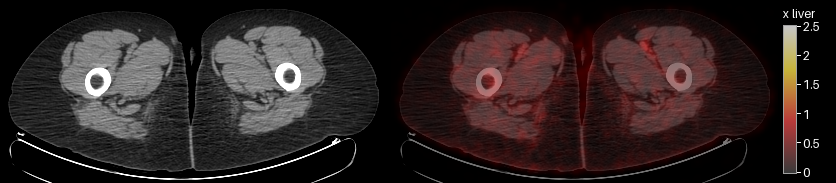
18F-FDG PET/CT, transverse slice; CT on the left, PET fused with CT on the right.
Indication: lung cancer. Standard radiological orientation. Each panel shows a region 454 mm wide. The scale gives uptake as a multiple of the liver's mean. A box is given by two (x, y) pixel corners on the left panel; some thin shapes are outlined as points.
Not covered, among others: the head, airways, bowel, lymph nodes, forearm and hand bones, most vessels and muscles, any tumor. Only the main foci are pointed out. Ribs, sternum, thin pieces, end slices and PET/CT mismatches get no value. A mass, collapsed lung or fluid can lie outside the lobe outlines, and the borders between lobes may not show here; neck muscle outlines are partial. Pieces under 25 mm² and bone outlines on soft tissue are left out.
Level of the upper thighs, below the pelvic bones.
The left gluteus maximus is at (242, 97)-(307, 132), mean uptake 0.3 times the liver's. The right gluteus maximus is at (77, 104)-(142, 137), mean uptake 0.3 times the liver's. The left femur is at (275, 63)-(300, 90), mean uptake 0.3 times the liver's. Right femur, (85, 67)-(110, 96), mean uptake 0.5 times the liver's.